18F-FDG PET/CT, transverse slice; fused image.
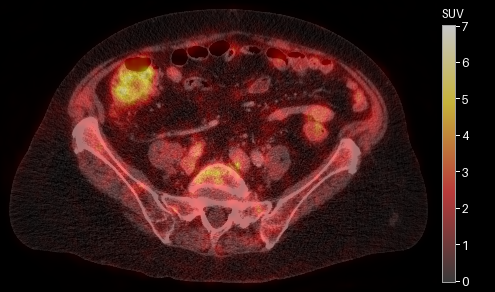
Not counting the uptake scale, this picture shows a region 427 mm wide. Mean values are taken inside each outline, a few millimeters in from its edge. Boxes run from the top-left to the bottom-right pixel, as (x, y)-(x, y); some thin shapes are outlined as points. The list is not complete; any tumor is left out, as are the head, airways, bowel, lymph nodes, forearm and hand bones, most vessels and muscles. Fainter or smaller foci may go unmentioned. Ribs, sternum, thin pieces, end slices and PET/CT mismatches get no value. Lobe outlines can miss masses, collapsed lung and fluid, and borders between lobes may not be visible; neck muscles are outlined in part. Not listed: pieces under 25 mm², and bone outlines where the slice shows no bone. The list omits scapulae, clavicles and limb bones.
Pelvic level.
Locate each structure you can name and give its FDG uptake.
Outlined structures:
- Left iliac artery: (251, 151)-(264, 166)
- Right iliac artery: (189, 145)-(201, 156)
- Left iliac vein: (229, 147)-(250, 172); SUVmean about 2.5
- Right iliac vein: (180, 156)-(195, 172)
- Left deep back muscles: (220, 231)-(258, 253); SUVmean about 1.2
- Right deep back muscles: (176, 225)-(208, 250); SUVmean about 1.1
- Right gluteus maximus: (123, 213)-(145, 230)
- Left gluteus medius: outline (340, 171) (349, 173) (349, 184) (296, 223) (294, 216) (311, 194); SUVmean about 1.0
- Right gluteus medius: outline (83, 154) (98, 159) (127, 188) (138, 204) (139, 212) (123, 206) (83, 175) (77, 163); SUVmean about 1.0
- Left psoas: (263, 147)-(288, 178); SUVmean about 1.3
- Left iliacus: (285, 184)-(299, 192) and (323, 153)-(330, 161)
- Right psoas: (149, 142)-(182, 170); SUVmean about 1.7
- Right iliacus: (126, 165)-(148, 181)
- Left hip bone: outline (342, 137) (350, 137) (359, 148) (355, 172) (340, 170) (320, 183) (298, 205) (278, 241) (266, 249) (260, 236) (263, 217) (271, 213) (280, 199) (307, 184) (320, 172) (336, 152); SUVmean about 1.8
- Right hip bone: outline (86, 116) (96, 117) (101, 138) (119, 163) (158, 194) (159, 203) (173, 222) (168, 236) (170, 243) (163, 243) (154, 233) (136, 196) (115, 170) (88, 150) (76, 152) (72, 131); SUVmean about 1.7
- Sacrum: outline (163, 193) (212, 197) (219, 201) (268, 201) (272, 207) (247, 226) (231, 224) (213, 246) (211, 233) (203, 226) (202, 217) (196, 215) (192, 220) (182, 220) (172, 207) (163, 203) (160, 198); SUVmean about 1.9
- Vertebra: (189, 164)-(247, 195); SUVmean about 2.4
There is also increased uptake at (115, 67)-(152, 99) (peak SUV 5.8 in this picture), outside the named organs.